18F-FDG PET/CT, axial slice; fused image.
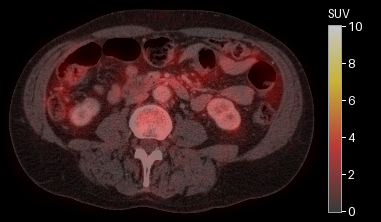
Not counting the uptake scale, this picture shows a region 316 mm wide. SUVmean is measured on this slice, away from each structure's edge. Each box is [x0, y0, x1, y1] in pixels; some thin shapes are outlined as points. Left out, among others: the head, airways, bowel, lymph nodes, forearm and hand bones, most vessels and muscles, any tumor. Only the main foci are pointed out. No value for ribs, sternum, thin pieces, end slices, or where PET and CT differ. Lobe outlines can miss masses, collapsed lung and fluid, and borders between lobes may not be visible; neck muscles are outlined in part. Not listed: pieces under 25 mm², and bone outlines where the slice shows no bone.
Abdomen.
The left kidney is at [207, 99, 240, 130], SUVmean 2.4. Right kidney at [70, 97, 99, 125]. Aorta, [152, 86, 169, 101], SUVmean 2.3. Inferior vena cava at [127, 91, 146, 102]. The left deep back muscles are at [153, 156, 214, 195], SUVmean 0.7. Right deep back muscles, [81, 152, 140, 192], SUVmean 0.5. Left psoas, [175, 116, 205, 145], SUVmean 0.7. Right psoas, [96, 111, 128, 141], SUVmean 0.8. The vertebra is at [129, 105, 171, 139] and outline 136,149 141,149 147,157 154,151 160,151 162,154 160,159 155,159 149,166 147,185 144,184 143,162 135,156, SUVmean 2.6.